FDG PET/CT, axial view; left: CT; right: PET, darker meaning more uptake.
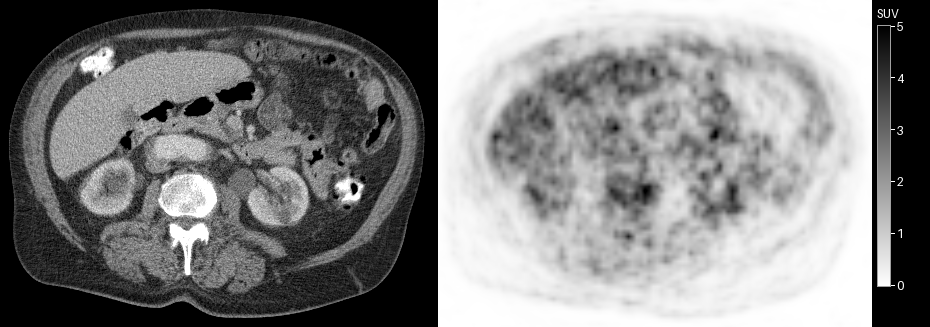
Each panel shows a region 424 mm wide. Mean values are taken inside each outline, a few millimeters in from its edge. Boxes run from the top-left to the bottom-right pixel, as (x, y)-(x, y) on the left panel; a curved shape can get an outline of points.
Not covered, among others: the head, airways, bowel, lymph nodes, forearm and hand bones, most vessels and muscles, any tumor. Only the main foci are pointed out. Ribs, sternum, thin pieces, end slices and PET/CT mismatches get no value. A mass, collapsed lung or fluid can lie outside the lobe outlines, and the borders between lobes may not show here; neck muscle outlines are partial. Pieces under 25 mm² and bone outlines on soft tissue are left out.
Abdominal level.
Gallbladder at (120, 107)-(136, 126). Left kidney, (248, 167)-(309, 224), mean SUV 2.7. Right kidney (80, 159)-(135, 213): mean SUV 2.3. The liver is at (50, 50)-(250, 178), mean SUV 2.7. Pancreas (194, 110)-(236, 140): mean SUV 2.1. Stomach with its contents, (204, 79)-(263, 110), mean SUV 1.5. Aorta (150, 136)-(207, 160): mean SUV 2.4. The IVC is at (147, 154)-(169, 172), mean SUV 1.5. Left paraspinal muscles, (194, 241)-(263, 287), mean SUV 1.1. Right paraspinal muscles (108, 236)-(181, 280): mean SUV 1.3. The left psoas muscle is at (220, 187)-(238, 226), mean SUV 0.8. Right psoas muscle (140, 182)-(158, 220): mean SUV 1.0. Vertebrae (parts of two levels) (159, 174)-(216, 217) and outline (171, 225) (184, 231) (199, 227) (203, 233) (203, 240) (197, 237) (190, 245) (189, 274) (185, 274) (184, 248) (178, 238) (171, 237) and (199, 225)-(207, 240): mean SUV 2.9.
Increased uptake in or close to the left kidney lies at (293, 187)-(296, 200); SUV up to 4.5 here.